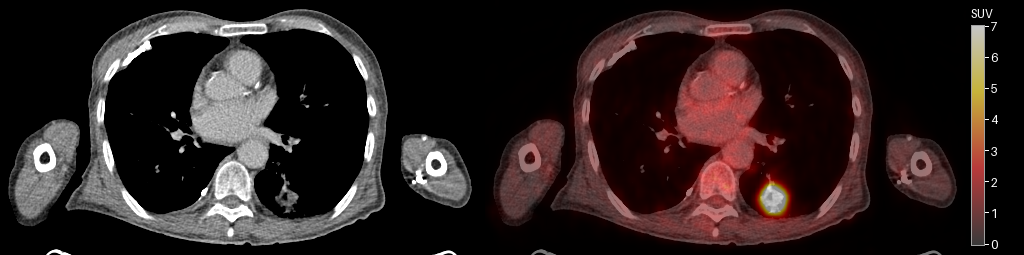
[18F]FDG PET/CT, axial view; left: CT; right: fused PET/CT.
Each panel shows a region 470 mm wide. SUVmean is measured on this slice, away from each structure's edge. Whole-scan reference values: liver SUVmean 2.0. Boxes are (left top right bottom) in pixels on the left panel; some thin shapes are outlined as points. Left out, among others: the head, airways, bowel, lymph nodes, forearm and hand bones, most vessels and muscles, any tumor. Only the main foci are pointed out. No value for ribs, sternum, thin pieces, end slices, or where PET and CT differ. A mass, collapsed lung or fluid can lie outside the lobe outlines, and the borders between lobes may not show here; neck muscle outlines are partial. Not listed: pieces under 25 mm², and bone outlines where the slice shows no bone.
Thoracic level.
Left lower lobe (255 126 365 213): SUVmean about 0.4, well below the liver. The right lower lobe is at (109 127 233 213), SUVmean about 0.5, well below the liver. Right middle lobe, (104 64 194 136), SUVmean about 0.4, well below the liver. The left upper lobe is at (241 29 367 136), SUVmean about 0.3, well below the liver. Right upper lobe (131 32 228 80): SUVmean about 0.3, well below the liver. The left atrium is at (200 101 260 139), SUVmean about 1.7, similar to the liver. Aorta (237 140 268 168) and (205 74 236 100): SUVmean about 1.6, below the liver. Junction of the right ventricular outflow tract and the main pulmonary artery (225 50 260 82): SUVmean about 1.5, below the liver. The left deep back muscles are at (237 218 277 236), SUVmean about 1.0. Right deep back muscles (188 217 227 234): SUVmean about 1.4. Left humerus (425 151 446 176): SUVmean about 0.7. The right humerus is at (34 143 55 171), SUVmean about 0.9. Sternum: (220 23 266 35). The vertebrae (parts of two levels) are at (215 161 250 200) and (201 204 253 220) and (228 227 233 236), SUVmean about 2.3. The right ribs are at (144 26 167 39) and (104 61 117 80) and (98 101 103 122) and (103 143 113 171) and (123 192 151 217). Left ribs at (318 24 330 34) and (354 57 367 79) and (368 98 374 116) and (365 134 373 160) and (332 186 354 217).
There is a focus of increased uptake in the left lung field, in or next to the left lower lobe (peak over SUV 7, where the scale ends), at (272 180 304 216).